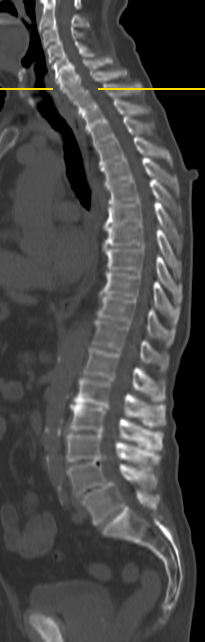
The yellow line on this side view shows where the following axial slice lies.
The line crosses the C7 vertebral body.
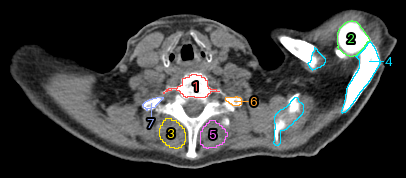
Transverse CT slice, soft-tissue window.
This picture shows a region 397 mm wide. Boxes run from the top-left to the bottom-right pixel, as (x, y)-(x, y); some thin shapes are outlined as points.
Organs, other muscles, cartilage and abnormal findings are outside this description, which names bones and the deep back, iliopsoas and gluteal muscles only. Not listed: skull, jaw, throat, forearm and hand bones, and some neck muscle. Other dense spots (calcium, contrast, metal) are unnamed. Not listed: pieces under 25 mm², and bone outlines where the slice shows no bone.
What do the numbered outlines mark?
1: C7
2: left humerus
3: right paraspinal muscles
4: left scapula
5: left paraspinal muscles
6: left rib 1
7: right rib 1
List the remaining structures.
Part of T1: outline (177, 97) (181, 98) (179, 105) (189, 118) (199, 117) (209, 103) (227, 103) (233, 108) (228, 113) (211, 114) (199, 126) (195, 137) (196, 156) (186, 154) (189, 150) (188, 128) (173, 114) (156, 110) (160, 105) (175, 103)
Part of T2: (223, 118)-(228, 124)
Left clavicle: (278, 35)-(313, 62)